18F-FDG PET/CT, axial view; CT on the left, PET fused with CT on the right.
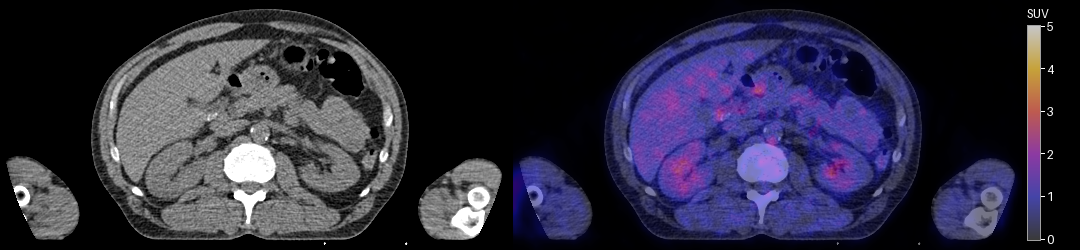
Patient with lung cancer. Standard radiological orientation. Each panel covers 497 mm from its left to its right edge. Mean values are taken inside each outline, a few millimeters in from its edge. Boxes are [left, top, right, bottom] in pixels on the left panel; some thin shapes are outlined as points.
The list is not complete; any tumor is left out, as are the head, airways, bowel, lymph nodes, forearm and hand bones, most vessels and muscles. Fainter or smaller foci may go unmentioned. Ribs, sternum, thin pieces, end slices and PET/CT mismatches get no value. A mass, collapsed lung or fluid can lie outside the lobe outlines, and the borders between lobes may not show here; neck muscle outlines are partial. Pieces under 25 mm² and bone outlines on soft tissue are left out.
The slice passes through the abdomen.
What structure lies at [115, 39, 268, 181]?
Liver, mean SUV 1.3.
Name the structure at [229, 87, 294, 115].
Pancreas, mean SUV 1.1.
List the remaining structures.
Right psoas muscle: [204, 153, 222, 184]; mean SUV 0.6
Stomach with its contents: [237, 65, 277, 92] and [280, 44, 307, 66]; mean SUV 1.0
Right ribs: [111, 147, 117, 160] and [132, 187, 140, 195]
Left paraspinal muscles: [254, 199, 333, 232]; mean SUV 0.8
Left kidney: [301, 142, 359, 192]; mean SUV 1.2
IVC: [218, 121, 242, 135]
Right paraspinal muscles: [166, 198, 242, 230]; mean SUV 0.8
Left psoas muscle: [277, 154, 297, 187]; mean SUV 0.7
Vertebra: [224, 144, 274, 181] and outline 237,191 242,191 248,196 258,191 263,193 263,200 255,201 251,207 248,223 246,223 248,216 243,202 234,197; mean SUV 1.1
Aorta: [251, 122, 270, 141]; mean SUV 1.0
Right kidney: [146, 141, 202, 198]; mean SUV 1.7
Left ribs: [386, 116, 391, 124] and [380, 151, 387, 161] and [361, 188, 368, 195]
Gallbladder: [192, 101, 202, 106]